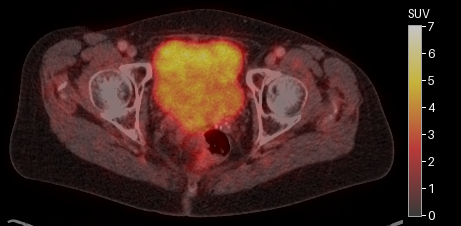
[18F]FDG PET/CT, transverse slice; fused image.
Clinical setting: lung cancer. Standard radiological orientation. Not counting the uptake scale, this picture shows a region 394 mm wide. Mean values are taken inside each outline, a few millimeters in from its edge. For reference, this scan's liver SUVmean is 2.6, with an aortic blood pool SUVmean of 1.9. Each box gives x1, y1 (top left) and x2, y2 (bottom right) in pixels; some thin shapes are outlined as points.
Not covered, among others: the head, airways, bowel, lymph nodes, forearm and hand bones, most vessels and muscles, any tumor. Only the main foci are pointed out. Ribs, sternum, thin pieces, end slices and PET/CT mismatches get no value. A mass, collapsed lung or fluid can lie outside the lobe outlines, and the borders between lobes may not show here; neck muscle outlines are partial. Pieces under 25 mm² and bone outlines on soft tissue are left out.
Pelvis.
Outlined structures:
Urinary bladder: x1=153 y1=40 x2=243 y2=118; peak SUV 5.5 in this picture
Left external iliac or femoral artery: x1=276 y1=47 x2=284 y2=56
Right femoral artery: x1=117 y1=41 x2=126 y2=50
Left external iliac or femoral vein: x1=265 y1=53 x2=275 y2=64
Right external iliac or femoral vein: x1=127 y1=45 x2=136 y2=56
Left gluteus maximus: outline 342,127 352,130 352,140 343,152 308,161 233,192 222,193 214,189 214,182 222,174 252,164 260,156 299,137; SUVmean 0.7
Right gluteus maximus: outline 53,111 95,125 119,147 166,171 170,176 169,186 130,177 83,157 54,132 51,126; SUVmean 0.6
Left gluteus medius: x1=328 y1=122 x2=336 y2=127
Right gluteus medius: x1=42 y1=62 x2=66 y2=107; SUVmean 1.0
Right gluteus minimus: x1=62 y1=85 x2=72 y2=100
Left iliopsoas: x1=279 y1=50 x2=310 y2=70; SUVmean 1.0
Right iliopsoas: x1=93 y1=42 x2=119 y2=61; SUVmean 0.8
Left hip bone around the acetabulum: x1=245 y1=68 x2=298 y2=147; SUVmean 0.9
Right hip bone around the acetabulum: x1=102 y1=62 x2=152 y2=141; SUVmean 0.9
Coccyx or lowest sacrum: x1=190 y1=187 x2=195 y2=195
Left femur: x1=267 y1=75 x2=307 y2=116; SUVmean 0.5
Right femur: x1=88 y1=69 x2=131 y2=113; SUVmean 0.6
On PET there is increased uptake at x1=158 y1=42 x2=238 y2=102, x1=166 y1=95 x2=172 y2=102 and x1=195 y1=114 x2=202 y2=124, in or next to the urinary bladder (brightest of these: peak SUV 5.6 in this picture).